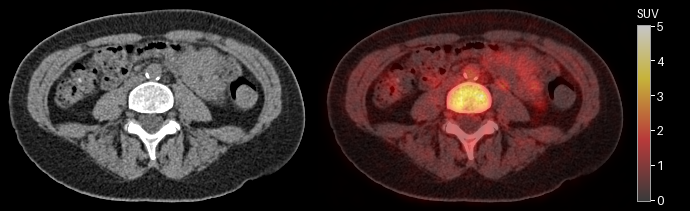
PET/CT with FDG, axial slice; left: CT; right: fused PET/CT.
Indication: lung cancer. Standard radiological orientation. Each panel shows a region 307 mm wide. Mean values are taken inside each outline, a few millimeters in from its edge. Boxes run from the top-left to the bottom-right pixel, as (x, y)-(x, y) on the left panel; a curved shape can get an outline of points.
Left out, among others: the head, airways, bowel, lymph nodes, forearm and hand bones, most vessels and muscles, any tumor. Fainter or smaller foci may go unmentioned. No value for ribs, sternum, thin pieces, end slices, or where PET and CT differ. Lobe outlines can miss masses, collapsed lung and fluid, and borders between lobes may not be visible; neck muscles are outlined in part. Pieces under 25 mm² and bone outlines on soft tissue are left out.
Abdominal level.
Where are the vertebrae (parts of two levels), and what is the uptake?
At (129, 82)-(173, 112) and (171, 120)-(179, 129) and outline (131, 124) (137, 125) (151, 136) (169, 124) (176, 130) (166, 133) (157, 142) (154, 158) (151, 158) (148, 147) (140, 136) (129, 132); SUVmean about 3.1.
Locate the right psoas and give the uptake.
At (94, 87)-(127, 118); SUVmean about 0.9.
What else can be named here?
Right deep back muscles: (84, 131)-(145, 175); SUVmean about 0.7
Aorta: (146, 65)-(160, 78)
Left psoas: (174, 85)-(208, 119); SUVmean about 0.8
Left deep back muscles: (160, 134)-(217, 176); SUVmean about 0.7